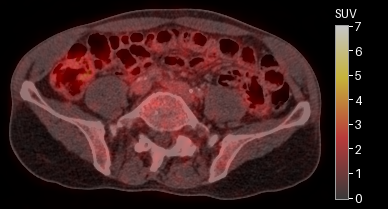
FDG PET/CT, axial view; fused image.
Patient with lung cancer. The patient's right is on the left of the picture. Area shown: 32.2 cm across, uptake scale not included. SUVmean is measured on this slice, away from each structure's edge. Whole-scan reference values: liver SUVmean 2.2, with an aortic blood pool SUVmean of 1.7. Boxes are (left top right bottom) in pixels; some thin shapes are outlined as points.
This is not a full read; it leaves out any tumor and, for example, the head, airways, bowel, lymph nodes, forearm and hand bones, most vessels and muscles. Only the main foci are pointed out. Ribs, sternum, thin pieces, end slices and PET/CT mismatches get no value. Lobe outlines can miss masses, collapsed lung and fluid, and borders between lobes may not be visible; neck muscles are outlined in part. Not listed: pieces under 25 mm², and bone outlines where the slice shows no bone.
The slice passes through the pelvis.
Anatomy and uptake:
Left iliac artery: (190 87 203 97)
Right iliac artery: (132 67 160 85)
Left iliac vein: (164 81 194 105); mean SUV 1.7, below the liver
Right iliac vein: (132 81 149 94)
Left paraspinal muscles: (164 160 204 186); mean SUV 0.7
Right paraspinal muscles: (113 146 149 182); mean SUV 0.7
Left gluteus medius: outline 289,127 295,127 295,131 283,145 257,159 233,166 235,156 247,144; mean SUV 0.6
Right gluteus medius: outline 33,106 77,129 89,146 89,157 84,159 48,131 33,114; mean SUV 0.6
Left psoas muscle: (204 87 243 122); mean SUV 0.7
Left iliacus muscle: (233 118 278 132)
Right psoas muscle: (85 76 126 115); mean SUV 0.7
Right iliacus muscle: (45 99 91 118)
Left iliac bone: outline 301,101 309,103 305,122 244,143 229,163 226,174 209,182 210,166 219,154 225,136 251,135 272,129 283,123; mean SUV 1.2
Right iliac bone: outline 25,79 31,81 44,102 58,112 85,121 100,121 103,140 108,147 109,174 96,168 92,147 74,123 22,98 19,92; mean SUV 1.1
Sacrum: (209 135 217 146) and (110 124 117 135)
Vertebra: (118 92 208 134) and outline 142,138 167,152 180,141 191,150 191,154 165,154 160,165 152,169 152,153 148,149 136,151; mean SUV 1.6